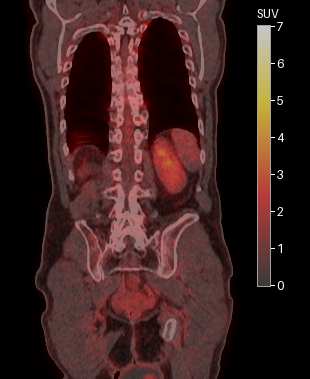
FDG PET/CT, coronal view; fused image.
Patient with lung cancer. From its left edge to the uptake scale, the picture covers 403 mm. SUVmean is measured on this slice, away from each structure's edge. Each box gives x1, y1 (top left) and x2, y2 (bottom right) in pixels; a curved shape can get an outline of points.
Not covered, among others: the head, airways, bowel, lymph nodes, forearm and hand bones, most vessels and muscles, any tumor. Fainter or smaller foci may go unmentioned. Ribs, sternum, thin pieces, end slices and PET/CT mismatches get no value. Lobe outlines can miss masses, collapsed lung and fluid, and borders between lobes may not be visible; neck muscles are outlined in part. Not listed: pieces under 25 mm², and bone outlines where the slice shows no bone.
The plane lies in the back part of the trunk.
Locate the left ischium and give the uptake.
At x1=162 y1=317 x2=176 y2=340; SUVmean 0.7.
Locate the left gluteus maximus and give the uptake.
At x1=178 y1=276 x2=224 y2=376 and x1=165 y1=349 x2=172 y2=354; SUVmean 0.6.
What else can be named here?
Right gluteus medius: x1=63 y1=227 x2=86 y2=264; SUVmean 0.6
Right ribs: x1=73 y1=24 x2=106 y2=40 and x1=108 y1=36 x2=113 y2=44 and x1=66 y1=47 x2=75 y2=55 and x1=110 y1=51 x2=114 y2=61 and x1=63 y1=62 x2=70 y2=72 and x1=110 y1=66 x2=114 y2=78 and x1=62 y1=79 x2=67 y2=87 and x1=112 y1=83 x2=114 y2=93 and x1=60 y1=96 x2=64 y2=108 and x1=110 y1=99 x2=114 y2=106 and x1=110 y1=114 x2=114 y2=121 and x1=59 y1=120 x2=64 y2=132 and x1=109 y1=131 x2=113 y2=142 and x1=62 y1=144 x2=67 y2=155 and x1=68 y1=171 x2=72 y2=179
Left deep back muscles: x1=128 y1=0 x2=145 y2=18; SUVmean 0.9
Left gluteus medius: x1=178 y1=223 x2=213 y2=279 and x1=208 y1=268 x2=217 y2=275; SUVmean 0.7
Left scapula: outline 200,0 205,1 197,9 195,18 199,24 202,49 203,72 201,78 199,78 201,53 198,40 198,24 191,14 185,14 184,16 184,9 191,13 198,7 and x1=176 y1=6 x2=182 y2=14
Sacrum: x1=100 y1=231 x2=159 y2=279; SUVmean 0.8
Right gluteus maximus: x1=47 y1=261 x2=113 y2=378; SUVmean 0.6
Left psoas: x1=146 y1=159 x2=153 y2=185
Right kidney: x1=77 y1=169 x2=84 y2=177
Left lower lobe: x1=137 y1=17 x2=199 y2=143; SUVmean 0.4
Vertebrae (parts of 15 levels): x1=123 y1=6 x2=127 y2=14 and x1=137 y1=9 x2=145 y2=20 and x1=106 y1=13 x2=108 y2=16 and x1=118 y1=17 x2=136 y2=25 and x1=106 y1=24 x2=122 y2=38 and x1=128 y1=26 x2=138 y2=35 and x1=115 y1=38 x2=119 y2=53 and x1=128 y1=39 x2=133 y2=55 and x1=113 y1=56 x2=120 y2=70 and x1=125 y1=56 x2=134 y2=70 and x1=114 y1=71 x2=136 y2=85 and x1=114 y1=86 x2=138 y2=100 and x1=117 y1=101 x2=123 y2=113 and x1=129 y1=101 x2=138 y2=113 and x1=133 y1=113 x2=140 y2=125 and x1=117 y1=114 x2=122 y2=125 and x1=115 y1=129 x2=122 y2=143 and x1=134 y1=129 x2=140 y2=147 and x1=112 y1=148 x2=122 y2=160 and x1=134 y1=148 x2=141 y2=162 and x1=113 y1=169 x2=120 y2=179 and x1=135 y1=171 x2=142 y2=179 and x1=104 y1=184 x2=123 y2=211 and x1=128 y1=184 x2=152 y2=213 and x1=109 y1=203 x2=145 y2=232 and x1=96 y1=214 x2=99 y2=217 and x1=110 y1=220 x2=146 y2=239; SUVmean 1.3
Left kidney: x1=153 y1=137 x2=186 y2=192; SUVmean 2.5
Right lower lobe: x1=64 y1=41 x2=110 y2=151; SUVmean 0.5
Right upper lobe: x1=76 y1=32 x2=105 y2=50
Right deep back muscles: x1=104 y1=0 x2=122 y2=22; SUVmean 0.9
Right scapula: outline 46,0 55,0 55,8 62,19 73,19 77,13 80,13 75,20 64,24 60,45 60,70 57,70 57,49 62,23 59,17 48,7; SUVmean 0.7
Right ilium: x1=74 y1=220 x2=100 y2=280; SUVmean 1.1
Left ilium: x1=159 y1=212 x2=199 y2=277; SUVmean 1.0
Spleen: x1=171 y1=129 x2=199 y2=172; SUVmean 1.4
Left ribs: x1=146 y1=11 x2=181 y2=23 and x1=139 y1=24 x2=145 y2=31 and x1=179 y1=30 x2=188 y2=40 and x1=134 y1=38 x2=139 y2=46 and x1=182 y1=47 x2=191 y2=55 and x1=133 y1=53 x2=136 y2=61 and x1=185 y1=60 x2=193 y2=70 and x1=134 y1=68 x2=136 y2=74 and x1=189 y1=77 x2=195 y2=87 and x1=137 y1=83 x2=139 y2=89 and x1=192 y1=94 x2=197 y2=108 and x1=139 y1=96 x2=142 y2=104 and x1=141 y1=111 x2=147 y2=123 and x1=198 y1=120 x2=203 y2=134 and x1=143 y1=131 x2=146 y2=138 and x1=200 y1=150 x2=204 y2=162